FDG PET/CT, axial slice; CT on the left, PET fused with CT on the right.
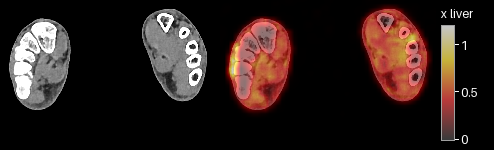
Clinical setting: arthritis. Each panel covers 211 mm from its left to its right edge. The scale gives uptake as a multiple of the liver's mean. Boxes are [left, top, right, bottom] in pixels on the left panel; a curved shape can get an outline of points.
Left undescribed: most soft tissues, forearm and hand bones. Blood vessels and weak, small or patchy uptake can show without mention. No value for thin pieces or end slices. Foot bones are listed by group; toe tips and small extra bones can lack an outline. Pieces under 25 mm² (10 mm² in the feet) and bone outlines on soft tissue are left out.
The slice passes through the ankles or feet.
| Structure | Location | Uptake |
|---|---|---|
| left metatarsal bones | [178, 27, 202, 85] and [157, 13, 174, 32] | mean uptake 0.2 times the liver's outside the focus |
| right metatarsal bones | [14, 22, 56, 98] | mean uptake 0.2 times the liver's |
A focus of increased uptake lies in the right ankle or foot, next to the right metatarsal bones, at [10, 57, 16, 75]; peak above 1.2 times the liver's mean, the top of the scale. A focus of increased uptake lies at the edge of the left metatarsal bones, at [187, 35, 194, 40]; peak uptake 0.9 times the liver's mean. Blood vessels and other physiologic uptake can look like this, as can disease.